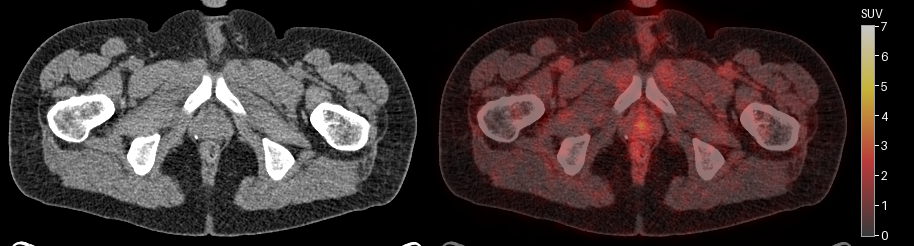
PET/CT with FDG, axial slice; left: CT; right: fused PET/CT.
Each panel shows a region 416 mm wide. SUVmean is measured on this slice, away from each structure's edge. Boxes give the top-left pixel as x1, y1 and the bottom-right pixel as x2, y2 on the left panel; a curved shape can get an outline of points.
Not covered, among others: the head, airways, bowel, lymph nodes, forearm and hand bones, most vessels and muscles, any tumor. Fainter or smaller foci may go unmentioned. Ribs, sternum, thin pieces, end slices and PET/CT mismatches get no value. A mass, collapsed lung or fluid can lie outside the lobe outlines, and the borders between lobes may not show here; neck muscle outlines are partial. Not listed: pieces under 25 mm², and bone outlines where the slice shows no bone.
Pelvic level.
[{"structure": "left gluteus maximus", "location": "x1=238 y1=159 x2=367 y2=209", "uptake": "SUVmean about 0.6"}, {"structure": "right gluteus maximus", "location": "x1=46 y1=144 x2=182 y2=206", "uptake": "SUVmean about 0.6"}, {"structure": "left iliopsoas", "location": "x1=308 y1=85 x2=328 y2=103", "uptake": "SUVmean about 0.7"}, {"structure": "right iliopsoas", "location": "x1=97 y1=72 x2=120 y2=94", "uptake": "SUVmean about 1.0"}, {"structure": "left ischium", "location": "x1=263 y1=138 x2=293 y2=180", "uptake": "SUVmean about 0.8"}, {"structure": "left pubic bone", "location": "outline 220,76 231,94 242,105 245,112 243,117 235,114 217,97 215,90", "uptake": "SUVmean about 1.0"}, {"structure": "right ischium", "location": "x1=127 y1=135 x2=159 y2=174", "uptake": "SUVmean about 0.8"}, {"structure": "right pubic bone", "location": "x1=183 y1=76 x2=211 y2=114", "uptake": "SUVmean about 0.8"}, {"structure": "left femur", "location": "x1=310 y1=102 x2=369 y2=150", "uptake": "SUVmean about 0.8"}, {"structure": "right femur", "location": "x1=48 y1=94 x2=114 y2=141", "uptake": "SUVmean about 0.6"}]